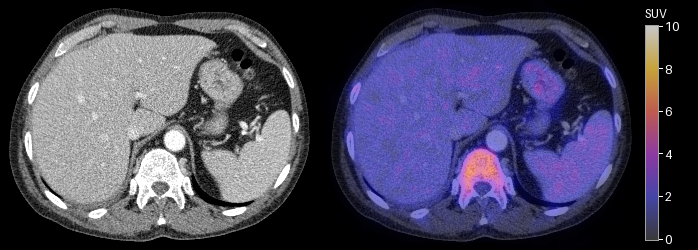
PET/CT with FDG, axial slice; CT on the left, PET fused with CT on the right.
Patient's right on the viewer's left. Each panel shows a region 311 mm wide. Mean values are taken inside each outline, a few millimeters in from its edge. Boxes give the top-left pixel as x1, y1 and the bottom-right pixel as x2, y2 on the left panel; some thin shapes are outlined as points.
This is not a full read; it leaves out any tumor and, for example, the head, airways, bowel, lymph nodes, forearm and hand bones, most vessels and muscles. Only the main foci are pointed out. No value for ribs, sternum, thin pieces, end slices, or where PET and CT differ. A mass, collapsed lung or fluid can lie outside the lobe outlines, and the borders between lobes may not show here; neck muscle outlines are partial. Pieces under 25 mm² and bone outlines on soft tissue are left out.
The slice passes through the abdomen.
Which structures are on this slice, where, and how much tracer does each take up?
| Structure | Location | Uptake |
|---|---|---|
| liver | x1=32 y1=34 x2=214 y2=202 | mean SUV 2.0 |
| lower lobe of the left lung | x1=194 y1=181 x2=225 y2=205 | - |
| spleen | x1=201 y1=111 x2=291 y2=202 | mean SUV 2.5 |
| stomach with its contents | x1=198 y1=60 x2=242 y2=133 | mean SUV 2.6 |
| aorta | x1=164 y1=131 x2=185 y2=150 | mean SUV 1.7 |
| IVC | x1=126 y1=123 x2=143 y2=139 | mean SUV 1.8 |
| portal or splenic vein | x1=240 y1=121 x2=247 y2=133 and x1=251 y1=124 x2=257 y2=133 | - |
| left paraspinal muscles | x1=166 y1=206 x2=222 y2=230 | mean SUV 0.8 |
| right paraspinal muscles | x1=100 y1=206 x2=156 y2=230 | mean SUV 0.9 |
| vertebra | x1=137 y1=149 x2=183 y2=208 | mean SUV 5.3 |
| right ribs | x1=29 y1=83 x2=37 y2=102 and x1=24 y1=132 x2=31 y2=156 and x1=130 y1=180 x2=137 y2=193 and x1=46 y1=191 x2=65 y2=207 and x1=89 y1=209 x2=105 y2=217 | - |
| left ribs | x1=283 y1=67 x2=293 y2=86 and x1=294 y1=114 x2=297 y2=130 and x1=275 y1=164 x2=288 y2=187 and x1=182 y1=177 x2=191 y2=193 and x1=224 y1=208 x2=245 y2=214 | - |